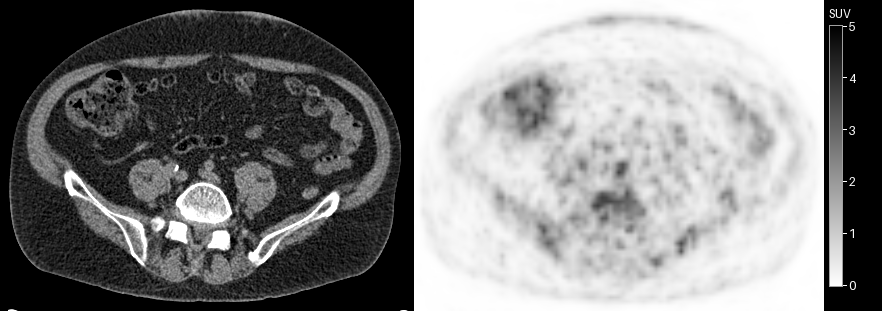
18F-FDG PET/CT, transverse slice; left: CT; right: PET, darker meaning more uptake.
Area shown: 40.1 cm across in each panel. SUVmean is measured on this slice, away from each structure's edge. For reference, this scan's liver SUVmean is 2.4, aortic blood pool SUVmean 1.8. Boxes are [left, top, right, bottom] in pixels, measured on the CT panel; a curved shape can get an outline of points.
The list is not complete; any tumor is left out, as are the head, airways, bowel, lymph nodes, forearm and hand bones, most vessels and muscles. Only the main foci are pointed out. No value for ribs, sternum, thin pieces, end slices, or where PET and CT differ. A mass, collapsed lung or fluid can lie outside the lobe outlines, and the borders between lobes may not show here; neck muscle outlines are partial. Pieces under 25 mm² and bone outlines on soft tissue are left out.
Lower abdomen, at the iliac crests.
Anatomy and uptake:
Left iliac artery: [205, 160, 213, 170]
Right iliac artery: [165, 160, 178, 174]
Left iliac vein: [199, 169, 221, 185]
Right iliac vein: [173, 171, 186, 182]
Left deep back muscles: [202, 252, 246, 282]; SUVmean 1.2
Right deep back muscles: [151, 240, 189, 279]; SUVmean 1.0
Left gluteus medius: [281, 221, 323, 248]
Right gluteus medius: outline 74,198 83,200 109,218 123,234 124,247 117,247 93,230 74,211 71,204; SUVmean 0.9
Left psoas: [234, 163, 273, 211]; SUVmean 1.1
Right psoas: [131, 160, 167, 199]; SUVmean 1.4
Right iliacus: [104, 200, 133, 213]
Left ilium: outline 331,191 338,191 340,197 332,213 282,237 261,264 254,265 250,261 248,254 262,238 306,217; SUVmean 1.6
Right ilium: outline 68,168 108,209 140,221 147,245 144,265 131,254 127,238 116,222 89,200 70,194 64,179; SUVmean 1.8
Sacrum: [168, 220, 184, 233] and [151, 217, 166, 231]
Vertebra: [176, 183, 230, 222] and [171, 232, 186, 241] and [208, 235, 223, 248]; SUVmean 2.7